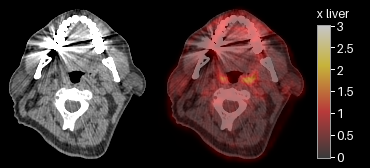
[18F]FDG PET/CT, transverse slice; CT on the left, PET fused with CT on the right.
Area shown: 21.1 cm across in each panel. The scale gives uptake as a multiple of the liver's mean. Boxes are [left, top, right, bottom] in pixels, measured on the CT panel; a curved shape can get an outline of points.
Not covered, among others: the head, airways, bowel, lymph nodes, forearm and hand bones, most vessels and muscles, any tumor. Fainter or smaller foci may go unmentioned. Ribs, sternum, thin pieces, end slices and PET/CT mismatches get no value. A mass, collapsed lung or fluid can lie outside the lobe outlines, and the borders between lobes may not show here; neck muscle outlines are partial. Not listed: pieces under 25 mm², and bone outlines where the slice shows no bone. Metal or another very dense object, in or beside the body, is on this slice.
Level of the upper cervical spine.
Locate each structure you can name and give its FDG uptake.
[{"structure": "cervical vertebra", "location": "[54, 88, 85, 129]", "uptake": "about 0.6 x liver"}]
A focus of increased uptake lies at the level of the upper neck, left of the midline, in front of the spine, at [85, 75, 97, 82]; up to 1.7 x liver.